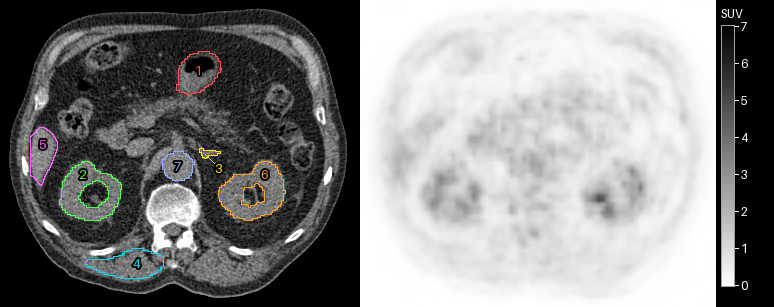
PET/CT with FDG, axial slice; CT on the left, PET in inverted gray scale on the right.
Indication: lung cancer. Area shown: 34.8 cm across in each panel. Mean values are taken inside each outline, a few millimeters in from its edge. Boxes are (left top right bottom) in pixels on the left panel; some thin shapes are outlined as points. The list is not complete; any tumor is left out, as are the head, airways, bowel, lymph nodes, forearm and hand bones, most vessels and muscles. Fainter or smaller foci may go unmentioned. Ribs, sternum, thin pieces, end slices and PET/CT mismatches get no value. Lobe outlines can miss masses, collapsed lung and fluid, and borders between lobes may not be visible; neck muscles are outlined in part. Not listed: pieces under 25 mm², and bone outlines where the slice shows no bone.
Abdominal level.
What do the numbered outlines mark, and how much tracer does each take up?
1: stomach, SUVmean about 0.4
2: right kidney, SUVmean about 2.3
3: left adrenal gland
4: right deep back muscles, SUVmean about 0.7
5: liver, SUVmean about 1.7
6: left kidney, SUVmean about 2.1
7: aorta, SUVmean about 2.0
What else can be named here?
Pancreas: outline 187,96 195,96 211,105 216,113 223,113 229,124 237,128 241,143 251,152 216,140 209,128 188,109 172,110 158,117 144,115 138,126 127,124 135,111 138,113 156,101; SUVmean about 1.4
Inferior vena cava: (125 138 152 155); SUVmean about 1.4
Portal and splenic vein: (139 116 157 127) and (184 118 203 133)
Left deep back muscles: (184 245 261 283); SUVmean about 0.8
Vertebrae (parts of two levels): (147 184 197 252) and (184 230 195 250) and (159 239 169 247) and (176 239 188 247) and (169 262 175 267); SUVmean about 1.4
Right ribs: (35 94 44 109) and (22 157 27 175) and (43 221 58 235) and (91 247 114 254)
Left ribs: (316 107 325 124) and (324 167 331 184) and (286 229 302 241) and (229 247 251 254)
On PET there is increased uptake at (236 195 244 201), in or next to the left kidney (peak SUV 5.0 in this picture).